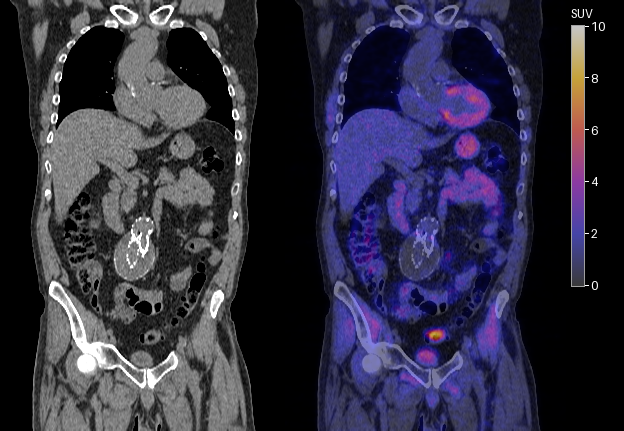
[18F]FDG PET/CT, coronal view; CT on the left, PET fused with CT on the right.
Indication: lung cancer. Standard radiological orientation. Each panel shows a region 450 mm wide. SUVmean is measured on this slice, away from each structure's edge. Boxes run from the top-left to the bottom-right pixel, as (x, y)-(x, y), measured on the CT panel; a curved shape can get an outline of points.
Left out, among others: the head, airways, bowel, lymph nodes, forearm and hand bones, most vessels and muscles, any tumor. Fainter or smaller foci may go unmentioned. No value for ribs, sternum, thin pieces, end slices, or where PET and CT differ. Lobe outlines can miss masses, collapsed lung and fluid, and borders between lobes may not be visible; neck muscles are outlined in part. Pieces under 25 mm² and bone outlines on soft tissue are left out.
The plane lies in the middle of the trunk.
The bladder is at (130, 350)-(152, 366), SUV up to 4.7 here. Right kidney at (92, 223)-(97, 226). Liver (50, 109)-(166, 222): mean SUV 1.9. Lower lobe of the left lung: (228, 126)-(234, 132). Lower lobe of the right lung: outline (71, 103) (91, 103) (102, 108) (78, 108) (70, 111) (61, 118) (56, 126) (59, 107) (64, 107). Middle lobe of the right lung, (59, 82)-(114, 110), mean SUV 0.6, well below the liver. The upper lobe of the left lung is at (167, 28)-(232, 126), mean SUV 0.6, well below the liver. Upper lobe of the right lung, (59, 26)-(122, 87), mean SUV 0.5, well below the liver. Pancreas (120, 186)-(135, 213) and (158, 167)-(174, 183): mean SUV 2.4, above the liver. The stomach with its contents is at (169, 133)-(194, 158), mean SUV 4.1, well above the liver. The heart muscle is at outline (170, 84) (188, 84) (198, 90) (203, 97) (205, 103) (204, 111) (201, 117) (191, 125) (170, 128) (159, 123) (155, 109) (169, 122) (187, 120) (198, 110) (197, 97) (189, 91) (185, 89) (176, 89) (168, 93) (163, 91), mean SUV 3.5, above the liver. Right atrium, (113, 86)-(152, 123), mean SUV 1.5, below the liver. The left ventricle is at (153, 90)-(197, 121), mean SUV 2.6, above the liver. Aorta, (118, 36)-(158, 102) and (116, 217)-(154, 278), mean SUV 1.1, below the liver. The left external iliac or femoral artery is at (178, 335)-(185, 346). The left femoral artery is at (192, 369)-(197, 376). Right iliac artery at (108, 328)-(111, 334). Left external iliac or femoral vein at (176, 341)-(182, 355). Left femoral vein at (186, 365)-(189, 372). Right iliac or femoral vein: (109, 335)-(115, 344). Portal or splenic vein, outline (97, 157) (115, 159) (122, 169) (135, 176) (138, 180) (138, 185) (127, 185) (115, 171) (98, 160) and (153, 178)-(157, 185), mean SUV 1.4, below the liver. Pulmonary artery (145, 62)-(163, 80): mean SUV 1.2, below the liver. The right gluteus medius is at (46, 311)-(58, 348), mean SUV 1.6. Right gluteus minimus, (55, 302)-(69, 348), mean SUV 2.4. Left iliopsoas muscle (191, 302)-(215, 364): mean SUV 2.8. Right iliopsoas muscle, outline (70, 296) (74, 296) (80, 304) (84, 305) (100, 320) (107, 335) (103, 342) (92, 340) (87, 334) (75, 305) (71, 303) and (69, 373)-(89, 394), mean SUV 2.1. Left pubis (147, 350)-(177, 387): mean SUV 1.0. The left iliac bone is at (210, 289)-(223, 318), mean SUV 1.0. Right iliac bone, acetabulum and pubis outline (51, 281) (59, 283) (69, 298) (89, 343) (91, 341) (110, 343) (119, 355) (133, 367) (144, 369) (143, 387) (139, 387) (119, 366) (103, 368) (99, 366) (88, 351) (82, 351) (76, 346) (75, 339) (71, 334) (70, 320) (63, 305) (54, 299) (48, 291): mean SUV 1.1. Left clavicle, (150, 6)-(172, 25), mean SUV 0.9. Right clavicle (111, 6)-(136, 25): mean SUV 0.9. Right femur, (77, 354)-(95, 374), mean SUV 1.1. Right ribs at (104, 21)-(117, 27) and (81, 26)-(89, 33) and (67, 41)-(74, 48) and (59, 54)-(65, 63) and (55, 73)-(61, 81) and (53, 96)-(58, 104) and (51, 114)-(56, 123) and (47, 133)-(52, 141) and (45, 161)-(50, 171) and (45, 189)-(49, 194). Left ribs: (171, 19)-(182, 27) and (200, 32)-(205, 40) and (212, 49)-(220, 57) and (222, 66)-(229, 74) and (228, 86)-(234, 96) and (232, 111)-(238, 119) and (235, 131)-(240, 140) and (236, 152)-(240, 164) and (232, 184)-(238, 194) and (233, 212)-(236, 216).
There is also increased uptake at (198, 186)-(205, 194) (SUV up to 4.5 here), outside the named organs. Uptake is also increased at (141, 330)-(157, 340) (SUV up to 8.4 here).